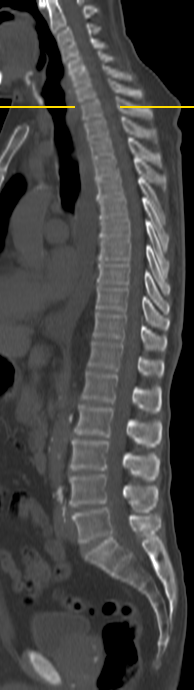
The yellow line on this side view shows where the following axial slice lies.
The line crosses the T1 vertebral body.
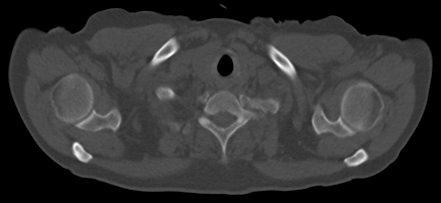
Transverse CT slice, bone window.
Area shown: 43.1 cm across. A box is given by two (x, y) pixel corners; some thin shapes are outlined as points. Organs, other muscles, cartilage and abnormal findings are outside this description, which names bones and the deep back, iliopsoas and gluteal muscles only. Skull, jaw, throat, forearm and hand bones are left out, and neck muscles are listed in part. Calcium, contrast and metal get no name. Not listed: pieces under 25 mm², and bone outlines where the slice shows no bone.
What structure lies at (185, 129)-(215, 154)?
Right deep back muscles.
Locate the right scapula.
At (75, 106)-(121, 131) and (70, 142)-(91, 161).
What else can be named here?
Right clavicle: (148, 38)-(178, 71)
Left 1st rib: (251, 100)-(278, 113)
Left scapula: (312, 104)-(355, 137) and (345, 149)-(369, 165)
Right humerus: (50, 73)-(94, 124)
Right 1st rib: (157, 88)-(175, 99) and (199, 95)-(205, 101)
Left clavicle: (269, 46)-(297, 83)
T1 vertebra: outline (222, 91) (232, 94) (246, 111) (264, 114) (264, 117) (251, 117) (240, 125) (225, 142) (224, 153) (216, 135) (199, 122) (199, 118) (204, 117) (219, 128) (227, 128) (236, 121) (236, 115) (230, 111) (208, 114) (203, 110) (209, 98)
Left deep back muscles: (231, 129)-(258, 156)
Left humerus: (339, 81)-(384, 133)